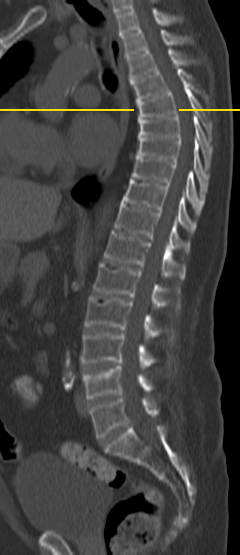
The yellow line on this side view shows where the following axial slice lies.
The line runs through the body of T6.
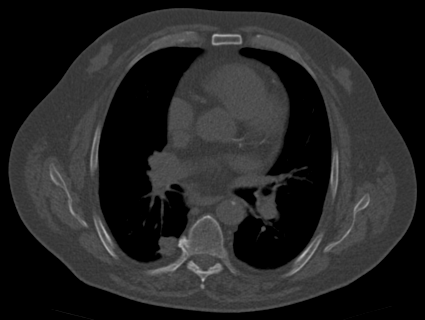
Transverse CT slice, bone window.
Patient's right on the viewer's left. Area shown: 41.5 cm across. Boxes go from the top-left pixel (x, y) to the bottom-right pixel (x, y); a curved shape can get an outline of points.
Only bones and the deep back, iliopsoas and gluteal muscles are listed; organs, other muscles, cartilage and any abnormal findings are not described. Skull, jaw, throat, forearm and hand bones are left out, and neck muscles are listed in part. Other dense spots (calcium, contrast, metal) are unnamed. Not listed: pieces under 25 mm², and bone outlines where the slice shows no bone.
Anatomy:
T6 vertebra: (185, 214) to (224, 257) and (186, 264) to (222, 281)
Part of T7: (188, 261) to (198, 267) and (211, 264) to (221, 267)
Left 4th rib: (299, 57) to (315, 78)
Left 5th rib: (331, 151) to (338, 201)
Left 6th rib: outline (320, 234) (318, 244) (307, 261) (295, 272) (282, 277) (283, 274) (293, 269) (297, 258)
Left 7th rib: (221, 252) to (237, 273)
Right 4th rib: (128, 49) to (147, 67)
Right 5th rib: (91, 128) to (99, 175)
Right 6th rib: (94, 218) to (118, 258)
Right 7th rib: outline (180, 240) (188, 253) (187, 259) (169, 273) (149, 274) (151, 270) (167, 266) (180, 257) (182, 254) (182, 249) (179, 246)
Sternum: (211, 33) to (242, 45)
Left scapula: outline (364, 195) (368, 195) (369, 202) (364, 208) (356, 213) (351, 229) (347, 235) (330, 249) (325, 251) (325, 248) (330, 243) (340, 239) (347, 231) (353, 221) (353, 209)
Right scapula: outline (51, 165) (59, 173) (66, 186) (73, 211) (84, 221) (85, 225) (71, 213) (64, 189) (51, 179)
Left deep back muscles: (209, 274) to (248, 293)
Right deep back muscles: (160, 273) to (196, 290)